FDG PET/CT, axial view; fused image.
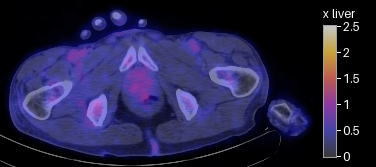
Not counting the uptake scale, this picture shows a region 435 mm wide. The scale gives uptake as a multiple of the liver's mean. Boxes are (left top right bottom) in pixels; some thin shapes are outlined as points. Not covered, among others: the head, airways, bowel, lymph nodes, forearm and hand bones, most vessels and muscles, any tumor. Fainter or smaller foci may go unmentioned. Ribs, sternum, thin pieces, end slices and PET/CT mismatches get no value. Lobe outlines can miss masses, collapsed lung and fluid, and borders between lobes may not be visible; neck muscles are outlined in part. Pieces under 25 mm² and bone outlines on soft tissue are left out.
Pelvis.
[{"structure": "left gluteus maximus", "location": "(158 100 247 142)", "uptake": "mean uptake 0.2 times the liver's"}, {"structure": "right gluteus maximus", "location": "(37 120 139 144)", "uptake": "mean uptake 0.3 times the liver's"}, {"structure": "left iliopsoas", "location": "(202 50 221 63)", "uptake": "mean uptake 0.3 times the liver's"}, {"structure": "right iliopsoas", "location": "(47 60 69 76)", "uptake": "mean uptake 0.3 times the liver's"}, {"structure": "left ischium", "location": "(176 89 197 120)", "uptake": "mean uptake 0.6 times the liver's"}, {"structure": "left pubic bone", "location": "(138 45 157 70)"}, {"structure": "right ischium", "location": "(87 95 106 126)", "uptake": "mean uptake 0.8 times the liver's"}, {"structure": "right pubic body", "location": "(119 46 135 71)", "uptake": "mean uptake 0.7 times the liver's"}, {"structure": "left femur", "location": "(209 66 258 97)", "uptake": "mean uptake 0.3 times the liver's"}, {"structure": "right femur", "location": "(23 79 74 119)", "uptake": "mean uptake 0.4 times the liver's"}]